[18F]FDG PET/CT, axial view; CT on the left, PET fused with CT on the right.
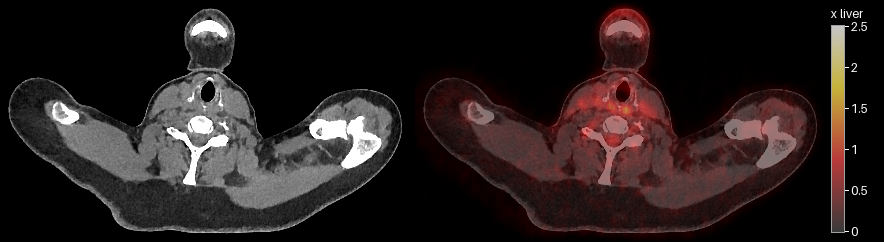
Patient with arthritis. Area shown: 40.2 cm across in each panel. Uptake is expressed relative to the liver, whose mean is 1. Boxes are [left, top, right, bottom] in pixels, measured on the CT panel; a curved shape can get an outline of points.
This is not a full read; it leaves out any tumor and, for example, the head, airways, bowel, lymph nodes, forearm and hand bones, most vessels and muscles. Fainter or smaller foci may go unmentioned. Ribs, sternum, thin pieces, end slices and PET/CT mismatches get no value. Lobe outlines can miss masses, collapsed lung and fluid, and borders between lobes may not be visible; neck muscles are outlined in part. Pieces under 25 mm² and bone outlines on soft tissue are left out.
Level of the lower cervical spine.
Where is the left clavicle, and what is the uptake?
At [307, 116, 346, 138]; about 0.2 x liver.
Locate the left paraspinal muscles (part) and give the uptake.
At [201, 151, 229, 181]; about 0.3 x liver.
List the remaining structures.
Cervical vertebrae (parts of two levels): [191, 116, 212, 124] and [185, 122, 197, 134] and outline 165,125 184,133 194,148 204,147 219,136 227,136 230,140 200,156 193,183 187,184 190,156 183,144 164,131 and [202, 127, 213, 135]
Right clavicle: [52, 101, 84, 123]; about 0.2 x liver
Right paraspinal muscles (part): [158, 143, 185, 175]; about 0.3 x liver
Left scapula: [337, 116, 379, 174]; about 0.2 x liver